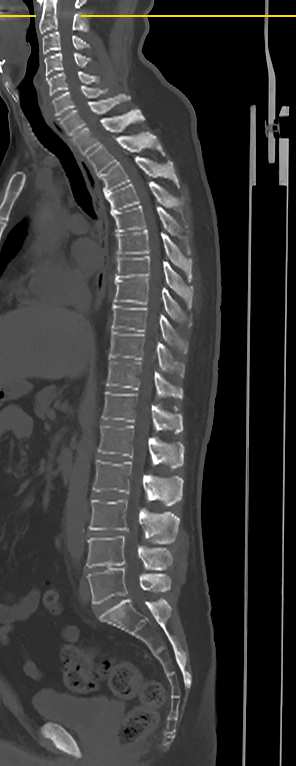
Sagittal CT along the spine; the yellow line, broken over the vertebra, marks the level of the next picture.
The line crosses the C2 vertebral body.
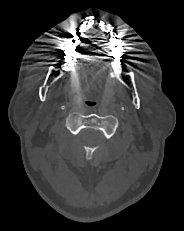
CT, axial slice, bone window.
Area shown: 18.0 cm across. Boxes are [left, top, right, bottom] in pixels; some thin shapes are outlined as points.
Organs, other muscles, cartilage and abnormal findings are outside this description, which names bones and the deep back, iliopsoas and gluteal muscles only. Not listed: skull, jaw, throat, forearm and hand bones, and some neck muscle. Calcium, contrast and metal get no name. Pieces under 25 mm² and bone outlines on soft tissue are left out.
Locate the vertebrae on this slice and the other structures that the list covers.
C2 vertebra: [67, 112, 118, 160]